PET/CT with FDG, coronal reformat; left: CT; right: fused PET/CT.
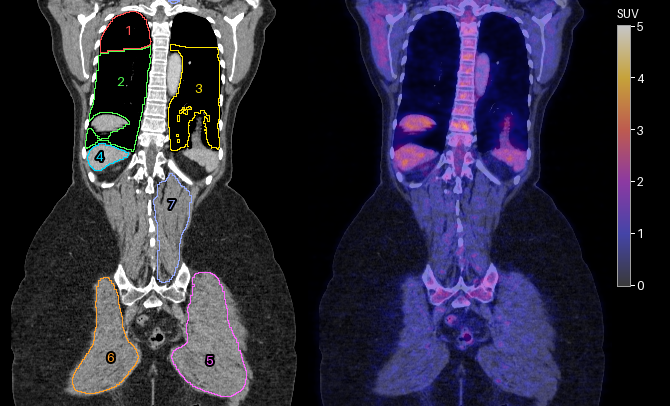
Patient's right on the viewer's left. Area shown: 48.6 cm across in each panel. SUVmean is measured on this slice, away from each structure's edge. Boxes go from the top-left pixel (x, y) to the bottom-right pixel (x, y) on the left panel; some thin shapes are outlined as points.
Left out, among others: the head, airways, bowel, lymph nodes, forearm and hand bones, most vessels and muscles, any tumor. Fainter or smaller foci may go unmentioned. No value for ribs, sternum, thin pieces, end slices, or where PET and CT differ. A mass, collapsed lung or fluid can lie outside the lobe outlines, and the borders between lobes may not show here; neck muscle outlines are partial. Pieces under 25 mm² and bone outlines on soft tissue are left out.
The plane lies in the back part of the trunk.
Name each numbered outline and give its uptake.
1: right upper lobe, SUVmean about 0.4, well below the liver
2: right lower lobe, SUVmean about 0.5, well below the liver
3: left lower lobe, SUVmean about 0.5, well below the liver
4: liver, SUVmean about 2.3
5: left gluteus maximus, SUVmean about 0.8
6: right gluteus maximus, SUVmean about 0.8
7: left deep back muscles, SUVmean about 0.8
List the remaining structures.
Left upper lobe: (170, 12) to (216, 46); SUVmean about 0.4, well below the liver
Spleen: (183, 148) to (218, 172); SUVmean about 2.0, similar to the liver
Aorta: (166, 51) to (181, 95); SUVmean about 1.4, below the liver
Right deep back muscles: (105, 184) to (149, 285) and (140, 0) to (153, 3); SUVmean about 0.8
Left ilium: (175, 263) to (189, 291); SUVmean about 1.6
Right ilium: (115, 265) to (128, 289); SUVmean about 1.4
Sacrum: (121, 276) to (184, 307); SUVmean about 1.7
Left scapula: outline (239, 13) (243, 14) (235, 26) (236, 50) (230, 79) (234, 54) (233, 29) (223, 17) (232, 18) and (245, 0) to (257, 7); SUVmean about 1.0
Right scapula: outline (95, 3) (97, 10) (94, 16) (84, 24) (80, 36) (83, 68) (87, 75) (86, 77) (82, 69) (79, 45) (81, 24) (78, 14) (91, 13); SUVmean about 1.3
Vertebrae (parts of 16 levels): (150, 0) to (169, 7) and (139, 4) to (155, 14) and (164, 4) to (180, 15) and (151, 23) to (169, 35) and (153, 38) to (168, 48) and (152, 49) to (167, 61) and (149, 62) to (165, 73) and (148, 74) to (165, 87) and (148, 88) to (165, 101) and (143, 102) to (165, 116) and (141, 116) to (164, 131) and (140, 132) to (163, 145) and (138, 151) to (144, 163) and (153, 152) to (165, 175) and (133, 168) to (142, 181) and (159, 168) to (163, 179) and (145, 177) to (153, 192) and (147, 200) to (150, 214) and (149, 218) to (154, 230) and (150, 238) to (153, 245); SUVmean about 2.1
Right ribs: (121, 5) to (140, 10) and (104, 14) to (113, 20) and (148, 21) to (150, 26) and (98, 25) to (105, 32) and (95, 40) to (99, 48) and (93, 55) to (97, 65) and (92, 73) to (95, 80) and (89, 94) to (93, 104) and (84, 119) to (87, 128) and (82, 147) to (84, 157) and (129, 154) to (136, 166) and (88, 173) to (93, 181) and (101, 184) to (111, 187)
Left ribs: (179, 6) to (196, 11) and (206, 17) to (213, 22) and (169, 20) to (171, 25) and (214, 29) to (219, 37) and (218, 44) to (222, 52) and (220, 60) to (224, 67) and (222, 75) to (224, 82) and (220, 94) to (222, 105) and (219, 120) to (222, 128) and (165, 136) to (167, 140) and (219, 148) to (222, 157) and outline (171, 160) (175, 168) (191, 181) (191, 184) (183, 180) (176, 174) (174, 170) (171, 169) (167, 162) and (206, 175) to (211, 184)